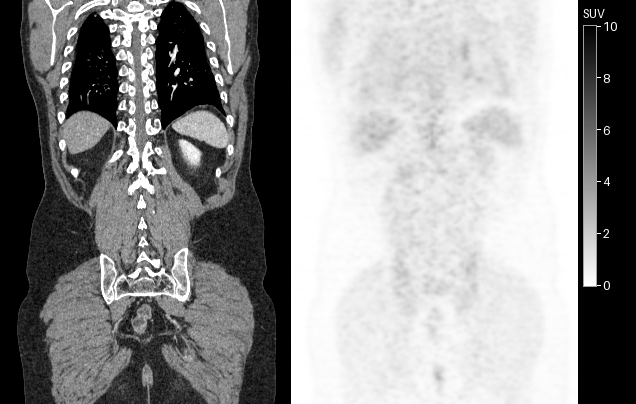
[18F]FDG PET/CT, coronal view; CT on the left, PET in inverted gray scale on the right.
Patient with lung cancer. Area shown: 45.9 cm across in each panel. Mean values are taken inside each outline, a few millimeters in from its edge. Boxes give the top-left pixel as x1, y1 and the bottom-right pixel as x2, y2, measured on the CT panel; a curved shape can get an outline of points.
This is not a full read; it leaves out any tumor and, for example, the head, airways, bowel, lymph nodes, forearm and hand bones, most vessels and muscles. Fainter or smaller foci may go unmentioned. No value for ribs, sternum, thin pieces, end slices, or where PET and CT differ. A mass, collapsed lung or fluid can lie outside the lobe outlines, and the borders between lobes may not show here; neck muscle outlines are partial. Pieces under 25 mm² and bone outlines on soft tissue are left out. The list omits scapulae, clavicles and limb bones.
The plane lies in the back part of the trunk.
Outlined structures:
Left kidney: x1=178 y1=139 x2=202 y2=167
Liver: x1=64 y1=111 x2=110 y2=154; SUVmean 2.0
Left lower lobe: x1=156 y1=26 x2=223 y2=128; SUVmean 1.0
Right lower lobe: x1=66 y1=36 x2=118 y2=126; SUVmean 1.4
Left upper lobe: x1=158 y1=0 x2=207 y2=58; SUVmean 1.2
Right upper lobe: x1=76 y1=11 x2=108 y2=45; SUVmean 1.2
Spleen: x1=172 y1=109 x2=228 y2=147; SUVmean 1.9
Left deep back muscles: x1=147 y1=176 x2=187 y2=258; SUVmean 0.9
Right deep back muscles: x1=96 y1=178 x2=138 y2=267 and x1=120 y1=0 x2=127 y2=5; SUVmean 1.1
Left gluteus maximus: x1=187 y1=262 x2=251 y2=403 and x1=169 y1=352 x2=173 y2=357; SUVmean 0.7
Right gluteus maximus: x1=48 y1=261 x2=124 y2=403; SUVmean 0.7
Left gluteus medius: x1=189 y1=253 x2=199 y2=274
Left hip bone: x1=172 y1=247 x2=189 y2=300; SUVmean 1.7
Right hip bone: x1=100 y1=253 x2=115 y2=303; SUVmean 1.7
Sacrum: x1=113 y1=266 x2=175 y2=299 and x1=127 y1=268 x2=139 y2=277; SUVmean 1.3
Vertebrae (parts of 15 levels): x1=112 y1=0 x2=118 y2=5 and x1=145 y1=0 x2=155 y2=3 and x1=127 y1=1 x2=143 y2=10 and x1=113 y1=8 x2=152 y2=23 and x1=139 y1=21 x2=147 y2=31 and x1=118 y1=23 x2=131 y2=33 and x1=123 y1=34 x2=130 y2=45 and x1=140 y1=34 x2=144 y2=45 and x1=127 y1=51 x2=132 y2=63 and x1=140 y1=53 x2=148 y2=67 and x1=128 y1=68 x2=134 y2=82 and x1=140 y1=69 x2=150 y2=82 and x1=128 y1=85 x2=134 y2=95 and x1=142 y1=85 x2=149 y2=97 and x1=129 y1=101 x2=134 y2=112 and x1=144 y1=101 x2=149 y2=112 and x1=126 y1=119 x2=135 y2=134 and x1=146 y1=119 x2=152 y2=133 and x1=127 y1=137 x2=138 y2=169 and x1=142 y1=143 x2=152 y2=168 and outline 148,161 150,161 150,165 154,169 163,168 164,173 148,174 149,190 143,187 140,182 138,187 132,190 132,184 137,178 137,174 147,175 and x1=125 y1=163 x2=132 y2=173 and x1=127 y1=185 x2=131 y2=194 and x1=150 y1=186 x2=153 y2=193 and x1=137 y1=194 x2=144 y2=207 and x1=137 y1=217 x2=146 y2=228 and x1=137 y1=236 x2=147 y2=246 and outline 142,251 149,259 158,259 157,267 154,267 146,259 140,259 137,261 137,257; SUVmean 1.5
Right ribs: outline 94,0 110,0 106,3 96,3 95,5 92,5 91,7 88,7 80,12 77,17 74,18 76,11 80,6 and x1=101 y1=9 x2=112 y2=18 and x1=109 y1=23 x2=116 y2=31 and x1=67 y1=28 x2=75 y2=38 and x1=112 y1=36 x2=120 y2=46 and x1=64 y1=46 x2=71 y2=55 and x1=117 y1=49 x2=124 y2=59 and x1=62 y1=62 x2=70 y2=72 and x1=119 y1=64 x2=126 y2=75 and x1=60 y1=78 x2=66 y2=87 and x1=119 y1=82 x2=126 y2=92 and x1=60 y1=93 x2=66 y2=102 and x1=118 y1=100 x2=125 y2=108 and x1=57 y1=113 x2=63 y2=122 and x1=117 y1=121 x2=125 y2=129 and x1=59 y1=141 x2=63 y2=149 and x1=111 y1=149 x2=121 y2=160 and x1=71 y1=170 x2=75 y2=177
Left ribs: x1=156 y1=0 x2=167 y2=4 and x1=186 y1=2 x2=199 y2=13 and x1=153 y1=8 x2=160 y2=15 and x1=150 y1=21 x2=155 y2=28 and x1=200 y1=23 x2=209 y2=33 and x1=147 y1=34 x2=153 y2=43 and x1=207 y1=42 x2=215 y2=50 and x1=147 y1=46 x2=151 y2=58 and x1=210 y1=57 x2=218 y2=67 and x1=148 y1=64 x2=152 y2=74 and x1=216 y1=74 x2=222 y2=85 and x1=150 y1=80 x2=153 y2=90 and x1=221 y1=92 x2=226 y2=102 and x1=151 y1=99 x2=157 y2=108 and x1=227 y1=115 x2=232 y2=126 and x1=153 y1=118 x2=160 y2=132 and x1=228 y1=146 x2=232 y2=154 and x1=154 y1=148 x2=160 y2=153 and x1=217 y1=169 x2=220 y2=177
Focal uptake in the chest, left of the midline, at x1=172 y1=46 x2=174 y2=57: peak SUV 2.9 in this picture.